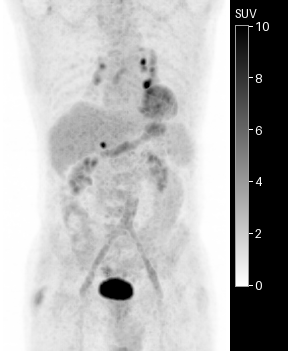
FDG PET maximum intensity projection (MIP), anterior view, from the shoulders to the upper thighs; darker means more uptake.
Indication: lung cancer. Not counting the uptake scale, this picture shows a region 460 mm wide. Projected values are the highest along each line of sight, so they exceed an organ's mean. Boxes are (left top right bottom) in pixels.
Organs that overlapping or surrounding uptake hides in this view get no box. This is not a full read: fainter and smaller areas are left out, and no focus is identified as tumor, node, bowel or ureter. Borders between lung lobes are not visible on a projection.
[{"structure": "heart", "location": "(100 76 179 126)", "uptake": "SUV up to 7.8 here"}, {"structure": "liver", "location": "(46 102 149 179)", "uptake": "around SUV 2.9 as projected"}, {"structure": "spleen", "location": "(142 121 190 171)", "uptake": "around SUV 2.2 as projected"}, {"structure": "stomach with its contents", "location": "(100 120 169 165)", "uptake": "SUV up to 5.8 here"}, {"structure": "left kidney", "location": "(140 143 172 194)", "uptake": "SUV up to 5.5 here"}, {"structure": "right kidney", "location": "(66 149 101 195)", "uptake": "SUV up to 6.2 here"}, {"structure": "bladder", "location": "(96 274 134 302)", "uptake": "peak above the display maximum of SUV 10"}]
Focal uptake in the chest, left of the midline, at (141 69 155 89): peak above the display maximum of SUV 10. There is a focus of increased uptake in the chest, left of the midline (peak above the display maximum of SUV 10), at (139 56 148 72). Focal uptake in the chest, right of the midline, at (98 62 106 69): SUV up to 5.9 here. A focus of increased uptake lies in the right lung field, in or next to the middle lobe of the right lung, at (93 74 101 85); SUV up to 5.3 here. A focus of increased uptake lies in the chest, near the midline, at (112 67 127 80); SUV up to 4.6 here. A focus of increased uptake lies in the chest, left of the midline, at (150 58 156 65); SUV up to 4.4 here.
Further increased uptake at (106 266 112 273) (SUV up to 5.1 here) lies outside the named organs, though on this projection it may overlap them. There is also increased uptake at (99 141 106 149) on this projection (peak above the display maximum of SUV 10).